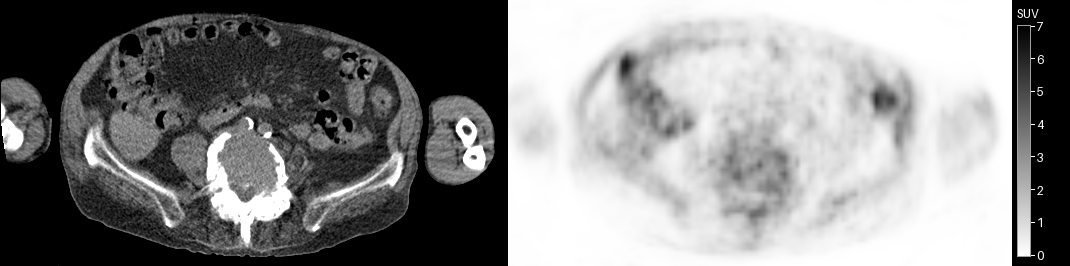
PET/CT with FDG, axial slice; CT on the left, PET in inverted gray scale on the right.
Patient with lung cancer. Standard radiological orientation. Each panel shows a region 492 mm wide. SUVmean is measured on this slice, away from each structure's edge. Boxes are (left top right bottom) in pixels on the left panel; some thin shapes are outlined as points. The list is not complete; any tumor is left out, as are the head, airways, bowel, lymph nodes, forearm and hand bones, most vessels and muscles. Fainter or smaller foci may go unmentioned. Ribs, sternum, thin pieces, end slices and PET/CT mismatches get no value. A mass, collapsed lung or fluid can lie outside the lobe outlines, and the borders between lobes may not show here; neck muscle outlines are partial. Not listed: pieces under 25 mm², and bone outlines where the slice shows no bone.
Level of the iliac crests.
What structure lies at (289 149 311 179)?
Left psoas, SUVmean about 0.9.
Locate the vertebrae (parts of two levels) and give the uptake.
At (212 141 288 235) and (248 208 270 227) and (221 209 236 219) and (244 233 250 241); SUVmean about 2.9.
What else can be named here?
Liver: (109 114 157 159); SUVmean about 2.2
Left common iliac artery: (258 122 273 138)
Right psoas: (172 134 205 176); SUVmean about 1.2
Left ilium: outline 394,151 402,152 402,170 393,185 380,185 331,205 317,223 319,227 314,232 306,230 303,217 315,197 364,182 388,161; SUVmean about 1.4
Right common iliac artery: (238 117 253 130)
Left deep back muscles: (255 223 300 250); SUVmean about 0.7
Right gluteus medius: (98 172 157 212); SUVmean about 0.5
Left common iliac vein: (241 131 254 136)
Left gluteus medius: (328 188 388 221); SUVmean about 0.7
Right ilium: outline 94,125 99,126 106,147 124,166 174,191 183,213 183,218 174,227 166,224 157,200 146,190 102,165 89,164 84,155 84,140; SUVmean about 1.8
Right deep back muscles: (186 211 237 248); SUVmean about 0.8
Further areas of uptake in the abdomen or pelvis: (365 89 387 108) and (112 55 127 79); brightest of these: peak SUV 6.4 in this picture.